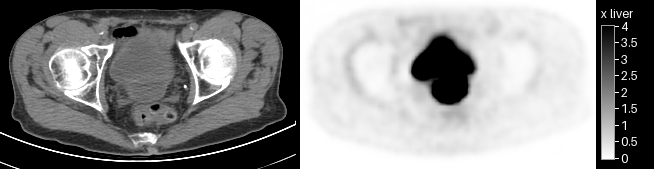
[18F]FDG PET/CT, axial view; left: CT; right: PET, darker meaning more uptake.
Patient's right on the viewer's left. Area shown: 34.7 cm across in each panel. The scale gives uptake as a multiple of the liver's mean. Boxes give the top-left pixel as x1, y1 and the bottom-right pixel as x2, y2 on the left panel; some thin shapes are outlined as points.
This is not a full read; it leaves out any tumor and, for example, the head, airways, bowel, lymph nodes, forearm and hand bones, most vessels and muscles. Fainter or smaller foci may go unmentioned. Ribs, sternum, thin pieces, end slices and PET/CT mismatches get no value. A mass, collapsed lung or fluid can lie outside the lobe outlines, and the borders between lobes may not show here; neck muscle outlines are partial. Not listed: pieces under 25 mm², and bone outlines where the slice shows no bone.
Pelvic level.
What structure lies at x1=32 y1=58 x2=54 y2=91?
Right gluteus minimus.
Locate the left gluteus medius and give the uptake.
At x1=246 y1=31 x2=275 y2=88; mean uptake 0.3 times the liver's.
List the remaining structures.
Left femur: x1=201 y1=45 x2=235 y2=78; mean uptake 0.1 times the liver's
Left gluteus maximus: outline 265,84 267,89 262,105 255,114 209,129 184,141 165,141 172,130 195,115; mean uptake 0.2 times the liver's
Urinary bladder: x1=110 y1=35 x2=174 y2=90; peak above 4 times the liver's mean, the top of the scale
Left external iliac or femoral artery: x1=190 y1=23 x2=197 y2=30
Left iliopsoas: x1=195 y1=16 x2=234 y2=39; mean uptake 0.3 times the liver's
Right gluteus medius: x1=12 y1=45 x2=38 y2=94; mean uptake 0.3 times the liver's
Right external iliac or femoral artery: x1=95 y1=26 x2=103 y2=34
Right external iliac or femoral vein: x1=102 y1=30 x2=107 y2=37
Left hip bone around the acetabulum: x1=179 y1=41 x2=231 y2=103; mean uptake 0.2 times the liver's
Right gluteus maximus: outline 26,95 97,119 120,133 127,140 127,145 119,145 80,131 41,124 29,114 25,105; mean uptake 0.3 times the liver's
Right hip bone around the acetabulum: x1=65 y1=44 x2=112 y2=111; mean uptake 0.4 times the liver's
Right femur: x1=49 y1=47 x2=90 y2=90; mean uptake 0.2 times the liver's
Left external iliac or femoral vein: x1=181 y1=29 x2=192 y2=41
Right iliopsoas: x1=55 y1=19 x2=95 y2=43; mean uptake 0.5 times the liver's
Left gluteus minimus: x1=234 y1=31 x2=255 y2=84; mean uptake 0.3 times the liver's
Coccyx or lowest sacrum: x1=134 y1=133 x2=156 y2=143
On PET there is increased uptake at x1=111 y1=33 x2=176 y2=105, in or next to the urinary bladder (peak above 4 times the liver's mean, the top of the scale).